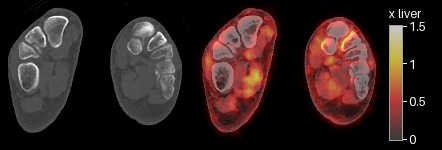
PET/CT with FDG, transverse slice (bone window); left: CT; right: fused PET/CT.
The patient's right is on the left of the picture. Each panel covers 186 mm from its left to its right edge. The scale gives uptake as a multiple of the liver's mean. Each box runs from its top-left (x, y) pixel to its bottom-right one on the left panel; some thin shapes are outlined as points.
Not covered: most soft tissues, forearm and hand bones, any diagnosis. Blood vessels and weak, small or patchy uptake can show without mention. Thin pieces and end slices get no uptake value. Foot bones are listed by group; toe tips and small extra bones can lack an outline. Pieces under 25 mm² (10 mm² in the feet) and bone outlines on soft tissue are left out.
Ankle or foot level.
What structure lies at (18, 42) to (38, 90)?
Right tarsal bones, about 0.1 x liver.
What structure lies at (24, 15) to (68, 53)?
Right metatarsals, about 0.1 x liver.
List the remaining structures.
Left tarsal and metatarsal bones: (127, 21) to (175, 96); about 0.2 x liver